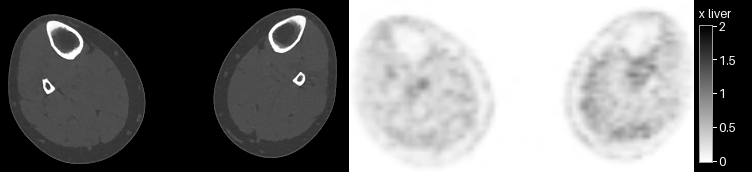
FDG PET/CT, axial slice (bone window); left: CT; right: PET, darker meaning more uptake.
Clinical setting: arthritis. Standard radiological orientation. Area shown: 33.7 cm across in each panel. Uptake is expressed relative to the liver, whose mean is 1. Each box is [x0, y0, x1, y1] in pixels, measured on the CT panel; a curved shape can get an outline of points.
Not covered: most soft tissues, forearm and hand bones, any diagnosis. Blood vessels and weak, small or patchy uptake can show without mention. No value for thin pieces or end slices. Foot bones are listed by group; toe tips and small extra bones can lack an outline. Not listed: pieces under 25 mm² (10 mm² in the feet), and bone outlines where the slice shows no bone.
Lower legs.
Structures:
Left fibula: [294, 72, 305, 85]
Right fibula: [42, 78, 55, 94]
Left tibia: [268, 14, 307, 53]; about 0.1 x liver
Right tibia: [45, 20, 84, 59]; about 0.1 x liver